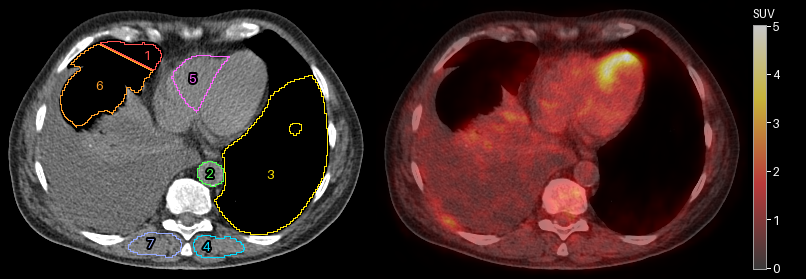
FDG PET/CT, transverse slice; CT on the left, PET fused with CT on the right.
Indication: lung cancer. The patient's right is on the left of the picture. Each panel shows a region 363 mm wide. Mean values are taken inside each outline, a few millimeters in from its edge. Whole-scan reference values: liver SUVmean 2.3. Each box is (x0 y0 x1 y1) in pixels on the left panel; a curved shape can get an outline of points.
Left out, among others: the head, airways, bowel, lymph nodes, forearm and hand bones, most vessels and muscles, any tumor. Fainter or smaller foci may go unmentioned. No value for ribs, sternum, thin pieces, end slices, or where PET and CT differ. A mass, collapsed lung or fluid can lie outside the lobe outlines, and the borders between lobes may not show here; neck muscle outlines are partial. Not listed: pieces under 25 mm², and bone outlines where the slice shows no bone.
The slice passes through the chest.
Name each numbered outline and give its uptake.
1: right middle lobe, SUVmean 0.6, well below the liver
2: aorta, SUVmean 1.1, below the liver
3: left lower lobe, SUVmean 0.2, well below the liver
4: left deep back muscles, SUVmean 1.0
5: right ventricle, SUVmean 1.6, below the liver
6: right lower lobe, SUVmean 0.3, well below the liver
7: right deep back muscles, SUVmean 0.8
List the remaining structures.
Left upper lobe: (248 31 310 94); SUVmean 0.4, well below the liver
Myocardium: outline 242,50 255,51 266,62 266,90 255,115 241,132 232,137 217,138 199,123 199,108 222,65 236,51; SUVmean 1.7, below the liver
Right atrium: (153 78 195 130); SUVmean 1.5, below the liver
Left ventricle: (211 58 261 124); SUVmean 2.1, similar to the liver
Inferior vena cava: (157 119 170 130)
Vertebrae (parts of two levels): (167 179 210 214) and (164 221 212 238) and (182 242 190 254); SUVmean 1.8
Right ribs: (57 38 90 72) and (36 105 44 130) and (36 162 47 192) and (84 232 124 244)
Left ribs: (313 67 327 100) and (328 122 335 147) and (314 175 329 201) and (244 236 278 244)